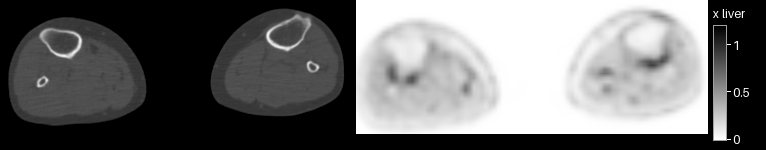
[18F]FDG PET/CT, transverse slice (bone window); CT on the left, PET in inverted gray scale on the right.
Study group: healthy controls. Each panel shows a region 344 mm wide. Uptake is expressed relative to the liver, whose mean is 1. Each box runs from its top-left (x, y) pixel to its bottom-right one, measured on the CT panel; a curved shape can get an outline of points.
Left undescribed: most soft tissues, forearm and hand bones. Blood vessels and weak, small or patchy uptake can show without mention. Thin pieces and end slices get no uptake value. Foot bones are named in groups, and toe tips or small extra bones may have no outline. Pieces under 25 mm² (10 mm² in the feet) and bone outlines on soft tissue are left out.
The slice passes through the lower legs.
[{"structure": "left fibula", "location": "(306, 60) to (319, 72)"}, {"structure": "right fibula", "location": "(36, 76) to (48, 87)"}, {"structure": "left tibia", "location": "(266, 14) to (311, 51)", "uptake": "mean uptake 0.1 times the liver's"}, {"structure": "right tibia", "location": "(39, 28) to (82, 59)", "uptake": "mean uptake 0.2 times the liver's"}]